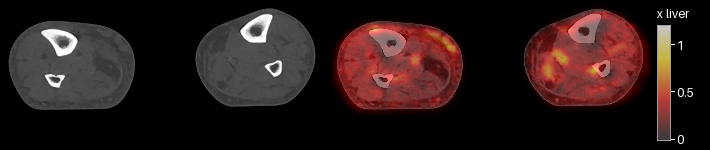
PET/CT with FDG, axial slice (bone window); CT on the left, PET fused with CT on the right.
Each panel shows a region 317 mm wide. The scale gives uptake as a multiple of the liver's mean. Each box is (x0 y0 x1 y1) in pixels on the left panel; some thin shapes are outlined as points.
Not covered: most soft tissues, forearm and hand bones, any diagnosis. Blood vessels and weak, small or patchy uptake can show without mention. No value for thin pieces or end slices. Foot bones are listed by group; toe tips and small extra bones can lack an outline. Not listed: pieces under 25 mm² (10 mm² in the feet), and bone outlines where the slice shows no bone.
Lower legs.
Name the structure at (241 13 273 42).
Left tibia, mean uptake 0.2 times the liver's.
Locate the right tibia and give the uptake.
At (41 28 77 56); mean uptake 0.1 times the liver's.
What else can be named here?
Left fibula: (265 59 283 76)
Right fibula: (45 73 64 87)